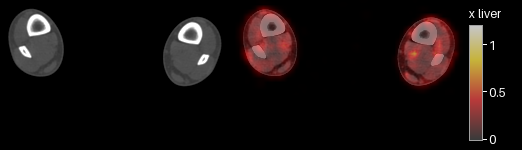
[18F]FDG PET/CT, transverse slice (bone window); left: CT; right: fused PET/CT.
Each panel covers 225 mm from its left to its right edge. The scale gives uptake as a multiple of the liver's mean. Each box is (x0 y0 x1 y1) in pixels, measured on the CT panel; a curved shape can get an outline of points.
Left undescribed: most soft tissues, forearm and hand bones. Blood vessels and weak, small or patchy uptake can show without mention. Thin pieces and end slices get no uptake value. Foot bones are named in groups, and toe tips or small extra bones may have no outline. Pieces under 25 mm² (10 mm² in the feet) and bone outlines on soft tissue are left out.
Lower legs.
| Structure | Location | Uptake |
|---|---|---|
| left fibula | (197 53 208 65) | - |
| right fibula | (19 45 31 57) | - |
| left tibia | (177 21 202 44) | mean uptake 0.1 times the liver's |
| right tibia | (26 13 50 36) | mean uptake 0.1 times the liver's |